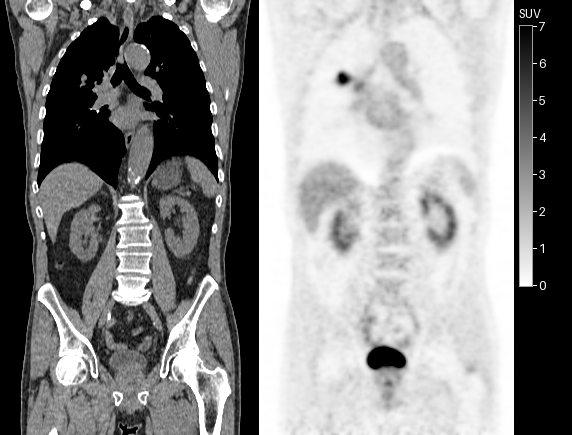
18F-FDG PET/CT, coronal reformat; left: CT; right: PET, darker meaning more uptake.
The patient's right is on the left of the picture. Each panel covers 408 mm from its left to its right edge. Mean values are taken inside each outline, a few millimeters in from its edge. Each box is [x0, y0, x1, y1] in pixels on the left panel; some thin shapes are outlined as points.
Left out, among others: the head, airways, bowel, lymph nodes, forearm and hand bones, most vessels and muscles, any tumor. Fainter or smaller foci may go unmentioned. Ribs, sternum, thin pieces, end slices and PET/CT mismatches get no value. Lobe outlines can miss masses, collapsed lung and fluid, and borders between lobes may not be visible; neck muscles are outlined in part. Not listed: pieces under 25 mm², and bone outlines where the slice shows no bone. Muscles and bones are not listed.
The plane lies in the middle of the trunk.
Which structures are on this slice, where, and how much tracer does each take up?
Right adrenal: [100, 189, 103, 192]. Bladder [109, 347, 145, 370]: peak above the display maximum of SUV 7. Left kidney [160, 195, 198, 254]: mean SUV 3.1. The right kidney is at [69, 202, 100, 261], mean SUV 2.7. Liver, [39, 163, 102, 241], mean SUV 2.3. Lower lobe of the left lung [146, 101, 217, 179] and [146, 105, 150, 110]: mean SUV 0.4. The lower lobe of the right lung is at [37, 112, 124, 186], mean SUV 0.4. The middle lobe of the right lung is at [45, 99, 94, 117], mean SUV 0.4. The upper lobe of the left lung is at [134, 17, 208, 108], mean SUV 0.4. The upper lobe of the right lung is at [46, 19, 118, 100], mean SUV 0.4. Pancreas at [184, 191, 189, 194]. The spleen is at [184, 156, 216, 196], mean SUV 1.4. Stomach with its contents, [153, 159, 180, 188], mean SUV 0.9. Left atrium, [111, 107, 137, 128], mean SUV 1.9. Aorta, [127, 126, 152, 185] and [127, 47, 149, 68], mean SUV 1.6. The left iliac vein is at [143, 302, 161, 329], mean SUV 1.7. Right iliac vein, [98, 298, 113, 325], mean SUV 1.9. Pulmonary artery [95, 84, 116, 106] and [141, 79, 162, 98]: mean SUV 1.9.
On PET there is increased uptake at [163, 201, 167, 209], [187, 208, 192, 215] and [187, 221, 195, 239], in or next to the left kidney (brightest of these: SUV up to 4.9 here). On PET there is increased uptake at [75, 217, 80, 228], [75, 231, 78, 235] and [78, 240, 88, 248], in or next to the right kidney (highest among them: SUV up to 4.6 here).
There is a focus of increased uptake in the right lung field, in or next to the upper lobe of the right lung (peak above the display maximum of SUV 7), at [77, 71, 92, 85]. Focal uptake in the chest, right of the midline, at [96, 84, 98, 89]: SUV up to 3.6 here.